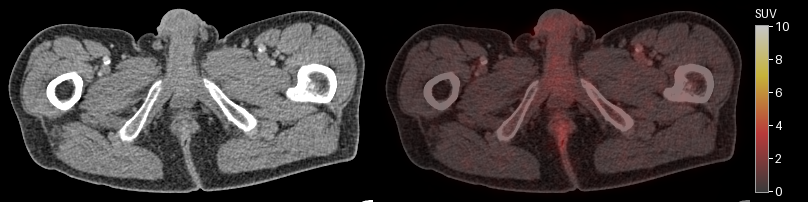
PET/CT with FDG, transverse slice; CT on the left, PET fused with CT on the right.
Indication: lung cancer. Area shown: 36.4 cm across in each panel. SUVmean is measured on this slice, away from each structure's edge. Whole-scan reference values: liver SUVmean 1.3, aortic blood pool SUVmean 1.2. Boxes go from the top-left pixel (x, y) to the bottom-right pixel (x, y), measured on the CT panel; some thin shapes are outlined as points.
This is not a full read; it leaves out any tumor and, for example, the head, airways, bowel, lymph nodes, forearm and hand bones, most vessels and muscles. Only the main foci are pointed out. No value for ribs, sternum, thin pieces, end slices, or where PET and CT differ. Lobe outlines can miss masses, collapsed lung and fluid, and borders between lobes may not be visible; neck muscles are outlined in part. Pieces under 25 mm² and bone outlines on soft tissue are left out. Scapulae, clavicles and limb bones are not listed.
Pelvic level.
| Structure | Location | Uptake |
|---|---|---|
| left gluteus maximus | (219, 114) to (335, 173) | SUVmean 0.5 |
| right gluteus maximus | (53, 123) to (160, 177) | SUVmean 0.5 |
| left hip bone | outline (205, 79) (218, 86) (231, 102) (256, 120) (252, 130) (243, 130) (225, 115) (209, 93) | SUVmean 1.0 |
| right hip bone | outline (156, 82) (159, 82) (158, 95) (135, 138) (129, 141) (120, 138) (120, 128) (139, 110) | SUVmean 0.9 |